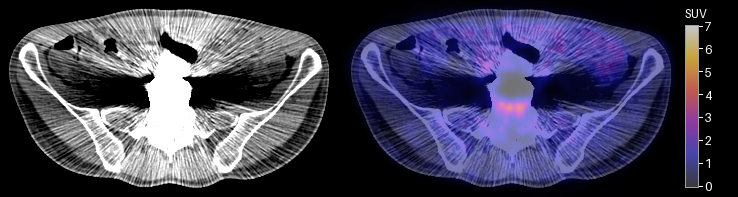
18F-FDG PET/CT, axial slice; left: CT; right: fused PET/CT.
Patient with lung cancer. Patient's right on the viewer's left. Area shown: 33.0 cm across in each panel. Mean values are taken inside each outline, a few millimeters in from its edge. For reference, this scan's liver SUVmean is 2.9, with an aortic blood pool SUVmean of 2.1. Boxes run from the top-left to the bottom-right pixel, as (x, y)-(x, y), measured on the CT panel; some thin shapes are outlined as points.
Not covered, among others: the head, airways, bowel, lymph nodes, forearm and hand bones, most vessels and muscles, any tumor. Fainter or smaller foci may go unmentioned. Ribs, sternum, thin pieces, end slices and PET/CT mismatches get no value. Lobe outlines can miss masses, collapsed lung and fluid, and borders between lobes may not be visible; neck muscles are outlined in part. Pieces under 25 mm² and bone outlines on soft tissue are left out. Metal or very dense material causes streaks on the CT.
Pelvic level.
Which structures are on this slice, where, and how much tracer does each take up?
[{"structure": "left deep back muscles", "location": "(176, 148)-(208, 178)", "uptake": "SUVmean 1.0"}, {"structure": "right deep back muscles", "location": "(126, 147)-(164, 176)", "uptake": "SUVmean 0.9"}, {"structure": "right gluteus maximus", "location": "(75, 151)-(93, 160)"}, {"structure": "left gluteus medius", "location": "outline (314, 79) (315, 92) (292, 135) (261, 155) (249, 152) (249, 142)", "uptake": "SUVmean 0.9"}, {"structure": "right gluteus medius", "location": "outline (23, 79) (30, 82) (35, 94) (61, 108) (87, 133) (91, 140) (88, 149) (72, 146) (46, 123) (34, 94)", "uptake": "SUVmean 0.8"}, {"structure": "left psoas", "location": "(212, 67)-(249, 99)", "uptake": "SUVmean 0.5"}, {"structure": "left iliacus", "location": "outline (290, 75) (288, 85) (272, 103) (257, 109) (247, 107) (251, 102) (270, 97)"}, {"structure": "right psoas", "location": "(87, 62)-(129, 100)", "uptake": "SUVmean 0.7"}, {"structure": "right iliopsoas", "location": "(75, 93)-(87, 105)"}, {"structure": "left ilium", "location": "outline (306, 48) (312, 48) (318, 54) (319, 69) (245, 140) (241, 158) (235, 166) (228, 172) (219, 172) (216, 166) (212, 166) (219, 142) (236, 127) (240, 114) (267, 110) (279, 101) (293, 83)", "uptake": "SUVmean 1.2"}, {"structure": "right ilium", "location": "outline (28, 42) (36, 48) (39, 66) (59, 95) (74, 107) (98, 110) (102, 124) (121, 140) (124, 163) (119, 172) (106, 169) (82, 122) (26, 72) (19, 54)", "uptake": "SUVmean 1.2"}, {"structure": "sacrum", "location": "(102, 99)-(238, 161)", "uptake": "SUVmean 1.6"}]